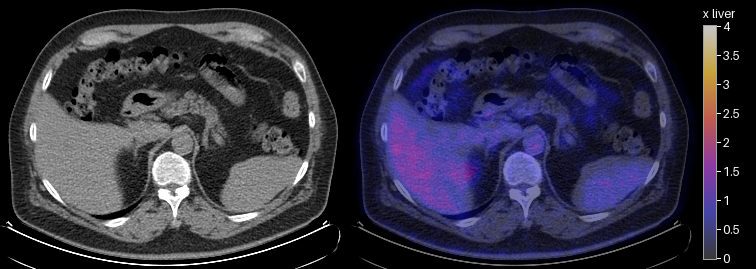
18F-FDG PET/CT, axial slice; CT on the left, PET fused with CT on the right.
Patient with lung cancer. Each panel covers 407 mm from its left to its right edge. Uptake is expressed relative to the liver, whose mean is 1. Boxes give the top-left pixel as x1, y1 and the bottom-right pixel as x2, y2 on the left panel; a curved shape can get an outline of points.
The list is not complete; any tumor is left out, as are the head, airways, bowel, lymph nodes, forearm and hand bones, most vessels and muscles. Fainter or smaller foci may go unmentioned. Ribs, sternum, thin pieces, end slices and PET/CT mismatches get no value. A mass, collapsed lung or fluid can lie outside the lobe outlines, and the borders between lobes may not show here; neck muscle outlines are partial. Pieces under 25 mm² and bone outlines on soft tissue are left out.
Abdomen.
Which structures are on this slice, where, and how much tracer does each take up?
Outlined structures:
Right adrenal: x1=128 y1=144 x2=143 y2=159
Liver: x1=37 y1=94 x2=169 y2=213; mean uptake on this slice 1.1 times the whole liver's mean
Lower lobe of the right lung: x1=103 y1=204 x2=136 y2=218
Pancreas: outline 189,91 201,95 215,106 225,136 212,130 200,113 185,112 169,116 164,111 171,101 182,99; about 0.5 x liver
Spleen: x1=220 y1=155 x2=301 y2=212; about 0.7 x liver
Stomach with its contents: x1=129 y1=90 x2=175 y2=108; about 0.4 x liver
Aorta: x1=171 y1=129 x2=193 y2=154; about 0.9 x liver
IVC: x1=134 y1=129 x2=159 y2=143; about 0.8 x liver
Portal or splenic vein: x1=128 y1=121 x2=146 y2=128 and x1=212 y1=132 x2=223 y2=145
Left paraspinal muscles: x1=179 y1=202 x2=226 y2=234; about 0.3 x liver
Right paraspinal muscles: x1=124 y1=204 x2=170 y2=238; about 0.3 x liver
Vertebrae (parts of two levels): x1=153 y1=152 x2=188 y2=179 and x1=159 y1=180 x2=166 y2=183 and x1=176 y1=185 x2=187 y2=192 and x1=159 y1=189 x2=168 y2=192 and outline 184,191 187,191 188,194 179,202 174,215 170,204 160,198 159,194 165,193 175,197
Right ribs: x1=42 y1=72 x2=51 y2=89 and x1=30 y1=123 x2=35 y2=141 and x1=43 y1=181 x2=61 y2=202 and x1=107 y1=218 x2=128 y2=226
Left ribs: x1=295 y1=66 x2=305 y2=81 and x1=309 y1=113 x2=314 y2=127 and x1=294 y1=162 x2=307 y2=184 and x1=228 y1=213 x2=256 y2=221